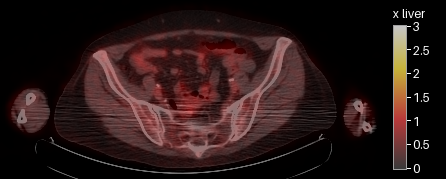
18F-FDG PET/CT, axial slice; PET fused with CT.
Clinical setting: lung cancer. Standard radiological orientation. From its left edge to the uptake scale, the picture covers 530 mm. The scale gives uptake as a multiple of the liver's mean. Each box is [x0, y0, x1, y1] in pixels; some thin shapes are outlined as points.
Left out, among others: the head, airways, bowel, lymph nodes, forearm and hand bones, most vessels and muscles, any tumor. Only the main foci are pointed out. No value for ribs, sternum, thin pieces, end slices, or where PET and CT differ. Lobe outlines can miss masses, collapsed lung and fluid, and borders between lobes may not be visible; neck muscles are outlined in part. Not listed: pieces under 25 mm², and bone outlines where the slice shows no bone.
Pelvis.
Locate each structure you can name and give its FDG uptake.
Left iliac artery at [229, 78, 233, 83]. The right iliac artery is at [156, 84, 159, 88]. Left iliac vein at [230, 83, 236, 92]. The right iliac vein is at [155, 90, 161, 98]. Left deep back muscles at [208, 150, 218, 154]. The right deep back muscles are at [175, 147, 193, 156]. The left gluteus maximus is at outline 290,105 293,107 292,113 282,123 254,142 234,149 259,122, mean uptake 0.2 times the liver's. The right gluteus maximus is at outline 105,117 117,120 148,141 165,148 170,154 147,150 116,136 104,126 102,119, mean uptake 0.3 times the liver's. The left gluteus medius is at outline 294,55 299,58 302,69 299,94 257,118 263,102 286,79 290,70 290,61, mean uptake 0.3 times the liver's. Right gluteus medius outline 89,71 95,74 102,90 132,114 136,121 135,125 116,116 99,113 89,106 85,94 85,77: mean uptake 0.3 times the liver's. Left gluteus minimus: outline 287,50 290,51 291,56 285,76 270,93 264,96 264,92 278,76. Right gluteus minimus: outline 96,65 100,67 109,85 125,103 120,102 105,90 97,73. Left iliopsoas outline 271,56 267,73 255,89 243,93 233,86 235,73 242,72 249,81 265,66: mean uptake 0.3 times the liver's. Right iliopsoas [116, 71, 155, 99]: mean uptake 0.3 times the liver's. The left ilium is at outline 280,37 289,39 290,43 284,50 278,75 260,95 248,130 238,139 232,140 235,135 233,119 238,108 237,101 257,88 266,78 274,58 277,40, mean uptake 0.4 times the liver's. Right ilium outline 100,50 106,53 122,87 134,98 153,106 161,129 161,144 153,142 146,136 131,105 109,84 101,64 93,57: mean uptake 0.5 times the liver's. The sacrum is at [154, 103, 237, 156], mean uptake 0.4 times the liver's.